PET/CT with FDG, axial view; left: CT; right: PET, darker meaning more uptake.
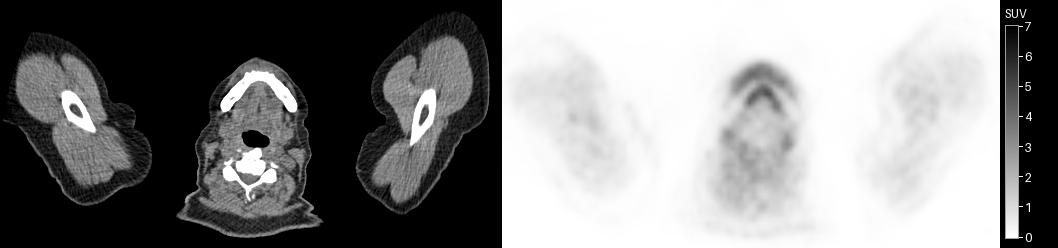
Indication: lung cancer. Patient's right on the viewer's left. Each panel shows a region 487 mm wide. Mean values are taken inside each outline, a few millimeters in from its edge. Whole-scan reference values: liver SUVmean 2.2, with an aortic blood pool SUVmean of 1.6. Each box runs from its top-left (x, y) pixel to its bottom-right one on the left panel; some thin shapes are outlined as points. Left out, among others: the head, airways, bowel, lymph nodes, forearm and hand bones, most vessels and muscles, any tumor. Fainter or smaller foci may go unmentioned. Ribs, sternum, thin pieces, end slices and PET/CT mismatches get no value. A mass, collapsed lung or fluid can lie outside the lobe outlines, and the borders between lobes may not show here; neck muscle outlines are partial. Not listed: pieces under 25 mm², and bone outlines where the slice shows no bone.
Level of the middle cervical spine.
Left humerus, (410, 88) to (435, 145), SUVmean 1.0. Right humerus, (61, 90) to (94, 132), SUVmean 1.1. Cervical vertebrae (parts of two levels) (236, 151) to (265, 172) and outline (224, 167) (231, 167) (239, 180) (246, 186) (251, 186) (255, 182) (259, 181) (263, 173) (267, 172) (269, 169) (274, 170) (276, 178) (273, 181) (261, 181) (257, 185) (252, 186) (247, 195) (248, 198) (246, 195) (246, 189) (236, 178) (229, 180) (224, 177): SUVmean 2.4.
Focal uptake at the level of the middle of the neck, over 4 cm in front of the spine, at (244, 83) to (277, 111): peak SUV 4.7 in this picture. Focal uptake at the level of the middle of the neck, over 4 cm in front of the spine, near the midline, at (234, 65) to (282, 89): peak SUV 4.1 in this picture. There is a focus of increased uptake at the level of the middle of the neck, left of the midline, in front of the spine (peak SUV 3.2 in this picture), at (282, 140) to (287, 147).